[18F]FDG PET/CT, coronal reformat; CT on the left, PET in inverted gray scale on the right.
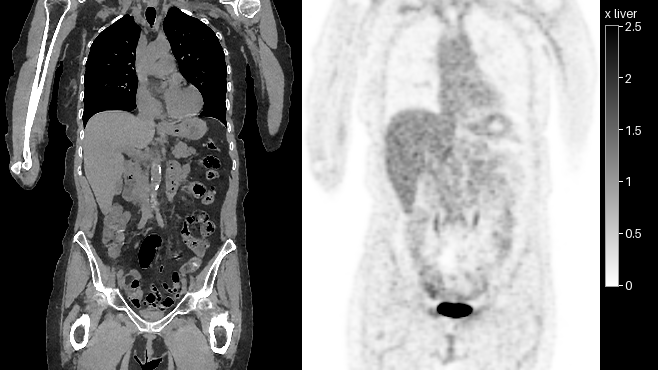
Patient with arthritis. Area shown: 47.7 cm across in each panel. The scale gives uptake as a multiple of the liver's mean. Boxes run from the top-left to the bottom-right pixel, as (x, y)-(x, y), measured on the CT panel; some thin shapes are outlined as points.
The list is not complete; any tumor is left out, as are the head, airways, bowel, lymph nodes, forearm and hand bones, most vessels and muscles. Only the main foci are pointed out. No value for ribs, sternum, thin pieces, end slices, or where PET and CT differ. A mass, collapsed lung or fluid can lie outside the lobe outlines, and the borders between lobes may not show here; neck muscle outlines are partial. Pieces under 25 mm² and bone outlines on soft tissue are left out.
The plane lies in the middle of the trunk.
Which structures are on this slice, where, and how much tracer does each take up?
Urinary bladder (139, 310)-(163, 319): peak over 2.5 x liver, where the scale ends. The gallbladder is at (114, 176)-(121, 193). Liver, (84, 110)-(153, 213), mean uptake on this slice 1.0 times the whole liver's mean. The left lower lobe is at (200, 92)-(226, 123), mean uptake 0.1 times the liver's. The right lower lobe is at (82, 97)-(135, 123), mean uptake 0.1 times the liver's. The right middle lobe is at (84, 75)-(136, 103), mean uptake 0.1 times the liver's. Left upper lobe (163, 6)-(226, 106): mean uptake 0.1 times the liver's. The right upper lobe is at (84, 14)-(139, 80), mean uptake 0.1 times the liver's. Pancreas, (172, 141)-(195, 158), mean uptake 0.7 times the liver's. Stomach, (165, 117)-(206, 139), mean uptake 0.6 times the liver's. The myocardium is at outline (186, 85) (196, 87) (200, 91) (203, 104) (198, 113) (186, 118) (176, 118) (167, 113) (166, 104) (176, 114) (189, 114) (197, 108) (198, 99) (194, 91) (181, 88). The left atrium is at (164, 82)-(177, 101). The right atrium is at (136, 84)-(160, 115), mean uptake 0.8 times the liver's. The left ventricle is at (167, 89)-(197, 113), mean uptake 0.7 times the liver's. Aorta, (146, 40)-(169, 61) and (151, 155)-(160, 196), mean uptake 0.8 times the liver's. The left common iliac artery is at (154, 206)-(163, 225). Left external iliac artery at (181, 277)-(186, 284). Right iliac artery at (138, 211)-(147, 228). The right external iliac artery is at (117, 270)-(121, 278). The left external iliac or femoral vein is at (181, 284)-(186, 293). Right external iliac or femoral vein: (117, 276)-(121, 286). Inferior vena cava (138, 172)-(147, 199) and (138, 111)-(153, 124): mean uptake 0.8 times the liver's. The portal and splenic vein is at (123, 146)-(139, 154). Pulmonary artery (151, 55)-(174, 74): mean uptake 0.8 times the liver's. Left gluteus medius (223, 254)-(237, 300): mean uptake 0.2 times the liver's. Right gluteus medius (66, 252)-(80, 293): mean uptake 0.2 times the liver's. Left gluteus minimus (216, 260)-(226, 303): mean uptake 0.2 times the liver's. The right gluteus minimus is at (78, 246)-(88, 289), mean uptake 0.2 times the liver's. Left iliopsoas, outline (219, 249) (216, 259) (208, 267) (199, 288) (196, 290) (191, 289) (191, 280) (213, 258) (215, 252) and (201, 315)-(208, 334), mean uptake 0.3 times the liver's. The right iliopsoas is at outline (92, 250) (113, 272) (113, 285) (107, 286) (104, 284) and (90, 307)-(99, 328), mean uptake 0.2 times the liver's. Left ilium, acetabulum and pubic bone, outline (227, 239) (232, 240) (234, 248) (225, 253) (218, 262) (210, 293) (199, 296) (193, 309) (186, 313) (173, 315) (160, 330) (150, 330) (151, 322) (169, 314) (187, 291) (199, 291) (202, 288) (211, 266), mean uptake 0.6 times the liver's. Right ilium, acetabulum and pubic bone outline (79, 230) (83, 231) (84, 238) (95, 259) (101, 283) (105, 287) (117, 289) (129, 308) (144, 321) (147, 321) (147, 330) (140, 330) (124, 309) (117, 309) (111, 305) (106, 296) (93, 285) (92, 272) (84, 247) (73, 239) (73, 236): mean uptake 0.5 times the liver's. The left femur is at (209, 311)-(233, 354) and (197, 297)-(212, 309), mean uptake 0.3 times the liver's. The right femur is at (70, 314)-(89, 349) and (96, 291)-(105, 303), mean uptake 0.3 times the liver's. Left humerus (238, 0)-(260, 16): mean uptake 0.2 times the liver's. Right humerus outline (45, 0) (69, 0) (69, 8) (64, 11) (48, 55) (44, 78) (28, 134) (30, 166) (28, 169) (24, 169) (21, 166) (23, 161) (24, 129) (35, 71) (37, 70) (37, 59) (47, 19): mean uptake 0.2 times the liver's. Left scapula: outline (220, 0) (238, 0) (238, 13) (235, 13) (232, 5). The right ribs are at (111, 16)-(121, 23) and (98, 27)-(104, 31) and (89, 41)-(92, 46) and (82, 57)-(86, 64) and (81, 76)-(83, 83) and (80, 91)-(83, 100) and (79, 109)-(83, 118) and (80, 131)-(83, 139) and (79, 147)-(81, 156) and (78, 166)-(80, 174). Left ribs: (180, 9)-(191, 15) and (201, 19)-(208, 23) and (216, 32)-(221, 39) and (223, 49)-(226, 54) and (227, 65)-(229, 73) and (227, 82)-(229, 90) and (225, 100)-(228, 109) and (227, 122)-(229, 131) and (229, 142)-(232, 150) and (232, 160)-(235, 169).
Increased uptake in or close to the urinary bladder lies at (134, 302)-(169, 318); peak over 2.5 x liver, where the scale ends. The bladder's area of uptake on PET is larger than its outline on the CT.